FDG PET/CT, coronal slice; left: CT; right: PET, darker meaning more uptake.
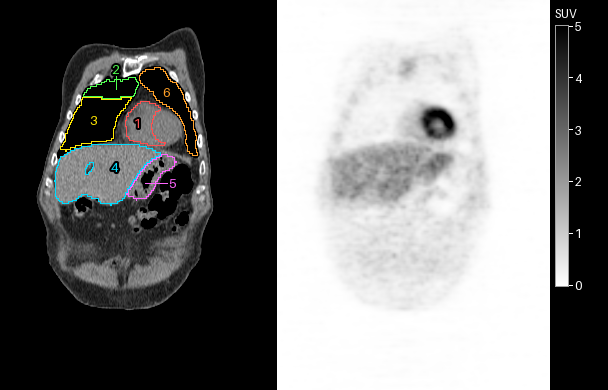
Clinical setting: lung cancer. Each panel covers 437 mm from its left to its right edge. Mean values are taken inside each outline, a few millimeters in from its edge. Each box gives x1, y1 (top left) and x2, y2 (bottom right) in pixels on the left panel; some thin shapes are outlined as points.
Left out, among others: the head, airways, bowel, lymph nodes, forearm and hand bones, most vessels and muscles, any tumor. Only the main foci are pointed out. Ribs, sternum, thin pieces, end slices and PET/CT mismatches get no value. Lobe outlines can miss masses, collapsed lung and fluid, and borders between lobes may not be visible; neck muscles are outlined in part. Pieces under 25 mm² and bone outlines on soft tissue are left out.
The plane lies in the front part of the trunk.
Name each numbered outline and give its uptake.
1: right ventricle, SUVmean 1.8, similar to the liver
2: right upper lobe, SUVmean 0.3, well below the liver
3: right middle lobe, SUVmean 0.3, well below the liver
4: liver, SUVmean 1.9
5: stomach, SUVmean 1.7, similar to the liver
6: left upper lobe, SUVmean 0.3, well below the liver
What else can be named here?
Right lower lobe: x1=58 y1=150 x2=64 y2=155
Myocardium: outline 161,109 174,112 179,118 182,126 182,134 179,140 166,143 156,138 152,124 156,112; peak above SUV 5, the top of the scale
Left ventricle: x1=159 y1=114 x2=178 y2=140; SUVmean 3.9, well above the liver
Sternum: x1=123 y1=56 x2=141 y2=76
Right ribs: x1=91 y1=75 x2=97 y2=83 and x1=76 y1=96 x2=80 y2=104 and x1=67 y1=111 x2=71 y2=119 and x1=60 y1=133 x2=64 y2=141 and x1=51 y1=154 x2=56 y2=164 and x1=46 y1=178 x2=50 y2=185
Left ribs: x1=169 y1=71 x2=176 y2=81 and x1=185 y1=94 x2=188 y2=102 and x1=192 y1=111 x2=196 y2=119 and x1=197 y1=135 x2=201 y2=145 and x1=199 y1=161 x2=204 y2=173